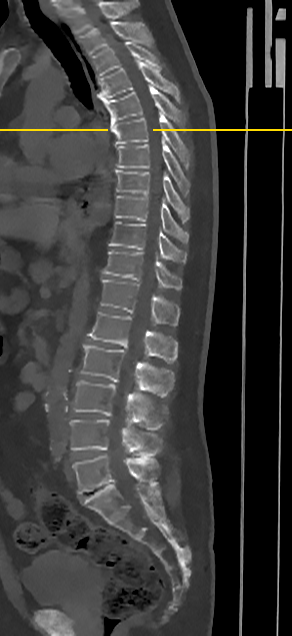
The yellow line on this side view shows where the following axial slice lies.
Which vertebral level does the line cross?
The slice is at T6.
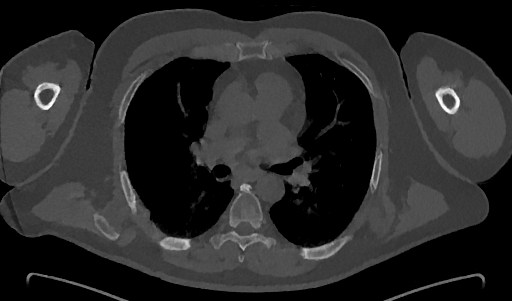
Axial CT, bone window.
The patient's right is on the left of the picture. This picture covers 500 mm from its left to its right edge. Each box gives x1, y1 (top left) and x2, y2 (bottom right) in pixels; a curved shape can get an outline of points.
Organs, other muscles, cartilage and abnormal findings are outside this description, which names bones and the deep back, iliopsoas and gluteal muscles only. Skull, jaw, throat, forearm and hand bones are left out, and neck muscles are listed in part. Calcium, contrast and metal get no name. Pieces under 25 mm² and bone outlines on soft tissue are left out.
| Structure | Location |
|---|---|
| T6 vertebra | x1=227 y1=185 x2=261 y2=228 and x1=212 y1=234 x2=266 y2=250 |
| left 4th rib | x1=340 y1=60 x2=374 y2=96 |
| left 5th rib | x1=369 y1=152 x2=380 y2=192 |
| left 6th rib | x1=295 y1=237 x2=348 y2=259 |
| right 4th rib | outline 143,73 145,76 134,90 133,96 126,106 123,122 118,125 121,101 132,83 |
| right 5th rib | x1=120 y1=170 x2=136 y2=213 |
| right 6th rib | x1=160 y1=237 x2=193 y2=249 |
| sternum | x1=235 y1=42 x2=268 y2=59 |
| left humerus | x1=436 y1=85 x2=460 y2=113 |
| right humerus | x1=34 y1=80 x2=60 y2=108 |
| right scapula | x1=95 y1=215 x2=117 y2=239 |
| left deep back muscles | x1=248 y1=246 x2=291 y2=269 |
| right deep back muscles | x1=198 y1=243 x2=237 y2=265 |